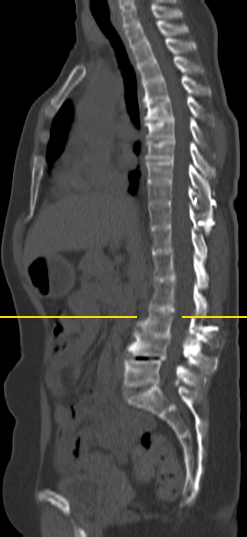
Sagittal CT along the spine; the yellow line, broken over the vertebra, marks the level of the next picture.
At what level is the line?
The line runs through the body of L3.
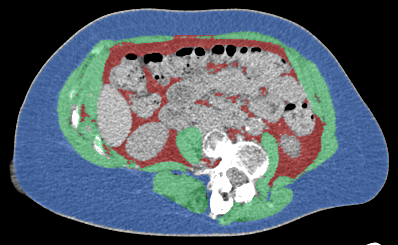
Axial CT, soft-tissue window, with three tissues tinted.
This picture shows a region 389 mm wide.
Tissue areas on this L3 slice:
Green: skeletal muscle, 112 cm²
Blue: subcutaneous fat, 268 cm²
Red: visceral fat, 62 cm²